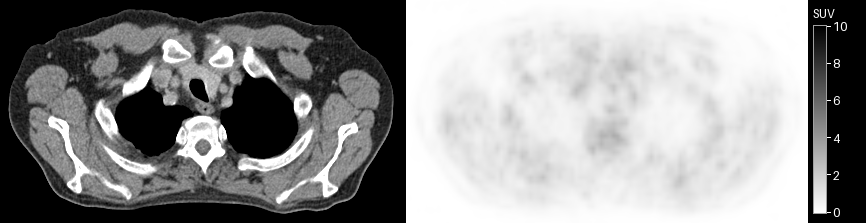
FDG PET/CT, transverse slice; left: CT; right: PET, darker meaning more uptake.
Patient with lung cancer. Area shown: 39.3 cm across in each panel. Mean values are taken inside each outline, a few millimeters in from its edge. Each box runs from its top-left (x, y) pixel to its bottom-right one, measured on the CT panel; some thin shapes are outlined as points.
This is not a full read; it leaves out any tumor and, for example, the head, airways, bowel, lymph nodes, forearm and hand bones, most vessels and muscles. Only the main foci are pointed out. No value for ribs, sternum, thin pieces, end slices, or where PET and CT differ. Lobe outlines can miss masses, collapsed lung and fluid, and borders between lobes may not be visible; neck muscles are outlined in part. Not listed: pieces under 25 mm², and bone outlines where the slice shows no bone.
Level of the thoracic inlet.
| Structure | Location | Uptake |
|---|---|---|
| left upper lobe | (222, 79) to (295, 156) | SUVmean 0.5 |
| right upper lobe | (117, 90) to (189, 155) | SUVmean 0.6 |
| left thyroid lobe | (200, 66) to (220, 98) | SUVmean 1.6 |
| right thyroid lobe | (180, 63) to (199, 89) | SUVmean 1.4 |
| left deep back muscles | (210, 159) to (238, 186) | SUVmean 1.0 |
| right deep back muscles | (168, 159) to (199, 184) | SUVmean 0.9 |
| left clavicle | (209, 45) to (233, 67) | SUVmean 1.9 |
| right clavicle | (163, 39) to (189, 62) | SUVmean 1.7 |
| left scapula | outline (350, 123) (355, 123) (357, 130) (343, 140) (327, 175) (336, 190) (325, 196) (317, 182) (305, 185) (280, 201) (283, 192) (294, 184) (298, 185) (300, 178) (307, 182) (329, 162) (338, 145) (339, 128) | SUVmean 1.0 |
| right scapula | outline (50, 117) (66, 122) (71, 148) (87, 170) (95, 174) (102, 169) (107, 181) (123, 187) (127, 196) (112, 187) (108, 189) (102, 179) (87, 174) (81, 178) (80, 191) (68, 185) (75, 175) (75, 166) (61, 133) (49, 125) | SUVmean 1.1 |
| vertebrae (parts of two levels) | (185, 116) to (216, 129) and (176, 127) to (224, 170) | - |
| right ribs | outline (150, 67) (146, 84) (135, 92) (123, 95) (123, 88) (136, 82) (140, 74) and (96, 102) to (118, 138) and (176, 128) to (185, 143) and outline (107, 150) (134, 164) (149, 165) (153, 169) (149, 172) (136, 172) (127, 169) (117, 163) | - |
| left ribs | (244, 48) to (275, 81) and (294, 94) to (310, 118) and (219, 127) to (226, 140) and outline (310, 130) (306, 146) (289, 163) (269, 170) (240, 167) (242, 160) (281, 156) | - |